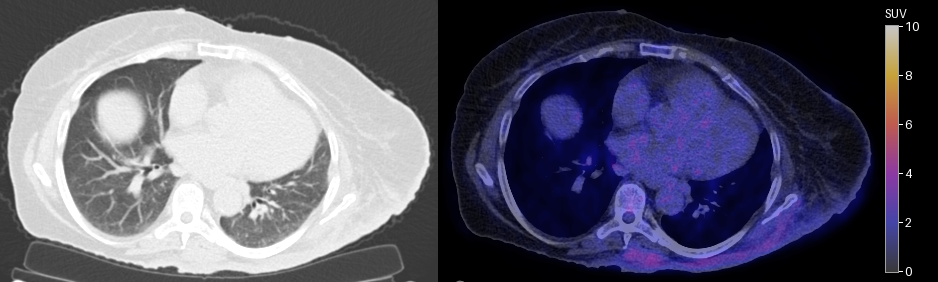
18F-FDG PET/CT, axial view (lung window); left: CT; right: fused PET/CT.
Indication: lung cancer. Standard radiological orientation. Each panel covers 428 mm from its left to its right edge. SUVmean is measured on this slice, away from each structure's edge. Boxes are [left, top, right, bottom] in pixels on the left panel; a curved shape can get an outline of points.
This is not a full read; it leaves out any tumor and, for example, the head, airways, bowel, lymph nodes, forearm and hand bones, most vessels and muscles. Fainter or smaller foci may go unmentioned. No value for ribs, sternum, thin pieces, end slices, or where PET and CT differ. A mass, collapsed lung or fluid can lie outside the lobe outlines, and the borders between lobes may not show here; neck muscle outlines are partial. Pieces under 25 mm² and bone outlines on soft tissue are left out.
Level of the lung bases and upper abdomen.
| Structure | Location | Uptake |
|---|---|---|
| liver | [101, 99, 137, 135] | - |
| left lower lobe | [220, 180, 313, 247] | SUVmean about 1.0 |
| right lower lobe | [63, 108, 177, 236] | SUVmean about 0.8 |
| right middle lobe | [78, 59, 200, 147] | SUVmean about 0.7 |
| left upper lobe | [255, 131, 330, 209] | SUVmean about 1.0 |
| right upper lobe | [149, 57, 188, 64] | - |
| myocardium | outline 266,104 293,105 310,117 314,127 314,143 307,158 293,169 274,176 255,172 251,159 261,164 277,164 287,159 300,147 303,127 288,113 277,113 260,126 246,126 240,118 241,111 | SUVmean about 1.7 |
| left atrium | [177, 131, 248, 179] | SUVmean about 2.0 |
| right atrium | [171, 74, 208, 124] | SUVmean about 1.7 |
| left ventricle | [231, 114, 302, 163] | SUVmean about 1.8 |
| right ventricle | [211, 71, 287, 112] | SUVmean about 1.5 |
| aorta | [214, 187, 240, 215] and [204, 105, 231, 129] | SUVmean about 1.9 |
| left deep back muscles | [188, 236, 220, 258] | SUVmean about 2.0 |
| right deep back muscles | [149, 233, 179, 249] | SUVmean about 1.1 |
| left scapula | [322, 194, 354, 221] | - |
| right scapula | [34, 164, 50, 184] | - |
| sternum | [198, 43, 234, 57] | - |
| vertebrae (parts of two levels) | [155, 185, 214, 241] and [181, 233, 188, 243] | SUVmean about 2.1 |
| right ribs | [72, 73, 97, 98] and [57, 113, 68, 146] and outline 57,162 62,165 66,189 85,226 97,236 116,243 98,240 75,220 67,209 58,186 | - |
| left ribs | [284, 76, 316, 107] and [329, 134, 337, 161] and [321, 177, 337, 213] and outline 214,226 235,244 252,250 271,247 302,232 293,243 270,255 245,256 218,243 212,229 | - |